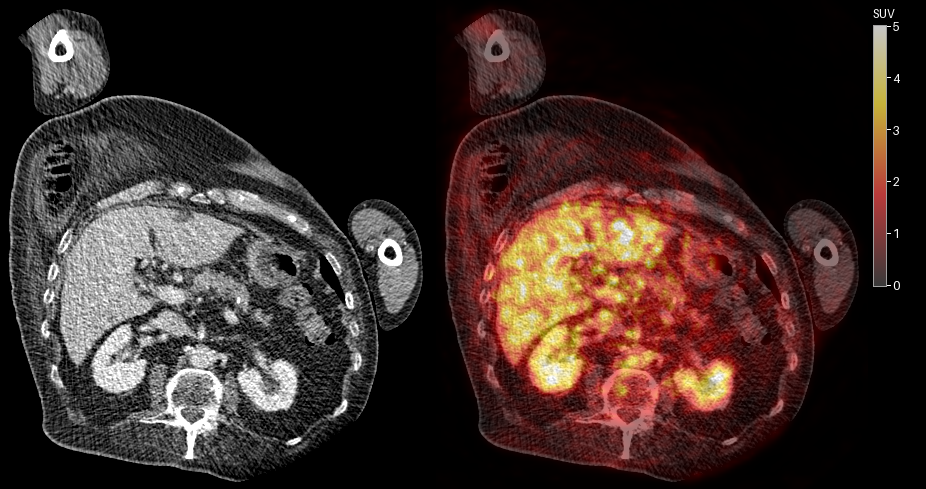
[18F]FDG PET/CT, axial view; CT on the left, PET fused with CT on the right.
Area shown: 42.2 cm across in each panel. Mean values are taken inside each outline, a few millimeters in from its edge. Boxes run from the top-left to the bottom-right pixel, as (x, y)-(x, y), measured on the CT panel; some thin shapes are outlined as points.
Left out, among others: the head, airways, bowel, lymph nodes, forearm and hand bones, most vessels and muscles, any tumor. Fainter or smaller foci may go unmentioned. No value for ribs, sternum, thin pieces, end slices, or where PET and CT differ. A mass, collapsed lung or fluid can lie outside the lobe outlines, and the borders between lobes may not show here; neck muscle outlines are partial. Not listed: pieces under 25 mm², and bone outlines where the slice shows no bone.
Level of the lung bases and upper abdomen.
The left kidney is at (237, 358)-(297, 410), SUVmean about 3.2, similar to the liver. Right kidney (92, 325)-(146, 391): SUVmean about 3.9, above the liver. The liver is at (60, 206)-(242, 364), SUVmean about 3.3. Left lower lobe: (332, 283)-(342, 296). Left upper lobe at (321, 258)-(337, 284). The pancreas is at (190, 268)-(249, 313) and (250, 309)-(270, 327), SUVmean about 2.2, below the liver. Stomach (247, 240)-(294, 287): SUVmean about 1.6, below the liver. The aorta is at (189, 345)-(213, 368), SUVmean about 2.7, below the liver. The inferior vena cava is at (157, 311)-(186, 336), SUVmean about 2.5, below the liver. Portal and splenic vein (149, 283)-(188, 304) and (223, 308)-(237, 324): SUVmean about 2.6, below the liver. Left deep back muscles (198, 431)-(262, 465): SUVmean about 0.5. Right deep back muscles, (118, 426)-(185, 459), SUVmean about 0.7. Left psoas at (224, 375)-(236, 410). The right psoas is at (149, 365)-(163, 405), SUVmean about 1.0. Left humerus (378, 239)-(402, 266): SUVmean about 0.3. The right humerus is at (48, 29)-(73, 61), SUVmean about 0.3. Vertebrae (parts of two levels) outline (183, 369) (208, 371) (217, 378) (220, 388) (217, 414) (223, 418) (217, 422) (216, 428) (209, 430) (203, 424) (197, 426) (191, 457) (186, 457) (189, 445) (183, 425) (141, 421) (167, 410) (167, 385) and (198, 426)-(205, 431): SUVmean about 1.8. The right ribs are at (60, 231)-(71, 251) and (49, 263)-(57, 279) and (44, 289)-(52, 302) and (41, 322)-(48, 334) and (52, 365)-(60, 382). Left ribs at (326, 254)-(340, 273) and (346, 292)-(353, 307) and (351, 323)-(357, 333) and (355, 354)-(360, 368) and (335, 400)-(346, 414) and (287, 437)-(300, 444).
Increased uptake in or close to the left kidney lies at (275, 373)-(285, 382); peak over SUV 5, where the scale ends. Increased uptake in or close to the right kidney lies at (111, 376)-(119, 383) and (118, 366)-(123, 372); highest among them: peak over SUV 5, where the scale ends.